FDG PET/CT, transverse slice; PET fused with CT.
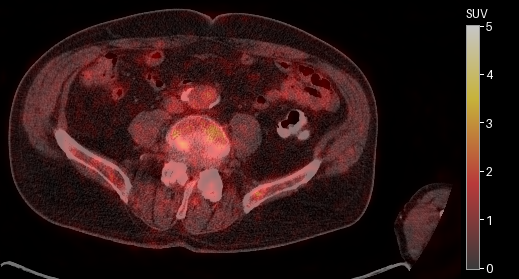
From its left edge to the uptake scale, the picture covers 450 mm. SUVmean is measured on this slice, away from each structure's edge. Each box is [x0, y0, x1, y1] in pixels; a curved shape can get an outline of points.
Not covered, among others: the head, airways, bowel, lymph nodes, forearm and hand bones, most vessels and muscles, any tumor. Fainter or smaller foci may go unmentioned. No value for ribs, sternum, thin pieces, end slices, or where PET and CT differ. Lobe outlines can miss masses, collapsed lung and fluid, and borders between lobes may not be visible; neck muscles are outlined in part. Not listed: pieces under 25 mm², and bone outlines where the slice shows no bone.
Lower abdomen, at the iliac crests.
On this slice:
- Aorta: [186, 85, 218, 107]; mean SUV 1.6
- IVC: [165, 97, 182, 112]; mean SUV 1.5
- Left paraspinal muscles: [188, 199, 236, 232]; mean SUV 0.7
- Right paraspinal muscles: [134, 177, 178, 226]; mean SUV 0.8
- Right gluteus medius: [72, 163, 105, 184]
- Left psoas muscle: [231, 114, 259, 158]; mean SUV 0.8
- Right psoas muscle: [132, 110, 167, 146]; mean SUV 0.9
- Left iliac bone: outline 314,157 319,157 321,162 310,179 293,189 268,196 248,212 243,212 243,196 252,188 290,176; mean SUV 1.2
- Right iliac bone: outline 57,127 64,128 75,142 95,156 121,168 131,183 127,201 96,170 68,158 55,141 54,128; mean SUV 1.1
- Vertebrae (parts of two levels): [166, 116, 228, 156] and [162, 160, 185, 184] and [168, 168, 187, 182] and [200, 168, 221, 199] and [199, 179, 213, 199] and [177, 182, 194, 218]; mean SUV 1.8